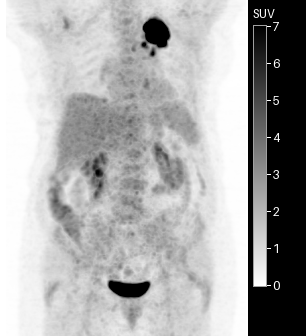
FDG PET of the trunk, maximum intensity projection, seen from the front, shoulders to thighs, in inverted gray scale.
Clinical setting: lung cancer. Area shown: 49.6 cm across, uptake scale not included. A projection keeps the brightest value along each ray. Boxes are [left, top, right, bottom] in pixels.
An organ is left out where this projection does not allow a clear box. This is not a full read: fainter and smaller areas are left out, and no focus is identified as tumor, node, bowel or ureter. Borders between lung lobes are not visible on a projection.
The heart is at [103, 67, 177, 111], peak SUV 4.0 in this picture. Liver [52, 93, 152, 176]: projected value about SUV 3.0. The spleen is at [151, 101, 200, 156], projected value about SUV 2.5. The left kidney is at [149, 134, 185, 192], peak SUV 5.2 in this picture. Right kidney, [65, 151, 110, 201], peak above SUV 7, the top of the scale. Urinary bladder, [106, 278, 150, 299], peak above SUV 7, the top of the scale.
An area of increased uptake lies in the chest, left of the midline, covering [139, 16, 170, 57]; peak above SUV 7, the top of the scale. There is a focus of increased uptake in the right arm or shoulder (peak SUV 3.7 in this picture), at [63, 19, 68, 29].
Further areas of uptake project over the abdomen or pelvis at [59, 205, 70, 218] and [51, 193, 59, 207]; highest among them: peak SUV 4.9 in this picture.